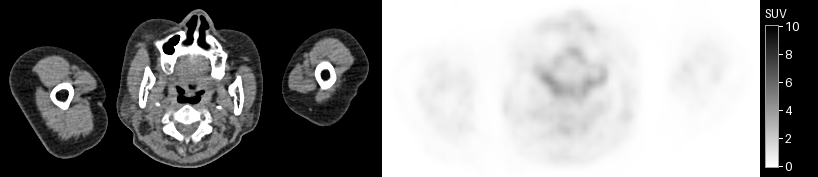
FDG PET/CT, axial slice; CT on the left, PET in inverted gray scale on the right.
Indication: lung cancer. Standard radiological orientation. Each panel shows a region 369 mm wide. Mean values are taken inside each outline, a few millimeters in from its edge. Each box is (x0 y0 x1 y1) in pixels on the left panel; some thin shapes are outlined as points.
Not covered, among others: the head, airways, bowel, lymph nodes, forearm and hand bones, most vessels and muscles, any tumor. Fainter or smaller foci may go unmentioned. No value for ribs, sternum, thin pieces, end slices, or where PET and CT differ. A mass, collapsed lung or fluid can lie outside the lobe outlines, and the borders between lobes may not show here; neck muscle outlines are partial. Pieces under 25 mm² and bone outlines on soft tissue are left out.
Level of the upper cervical spine.
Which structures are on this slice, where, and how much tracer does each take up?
Outlined structures:
Left humerus: (315 61 335 88); SUVmean about 0.5
Right humerus: (51 82 73 109); SUVmean about 0.6
Cervical vertebra: outline 185,105 192,106 199,113 206,110 210,116 207,123 210,132 201,136 197,142 191,136 205,121 203,113 200,118 190,122 178,121 172,113 167,116 166,122 162,121 165,113 175,113 and (164 123 183 139); SUVmean about 1.6
An area of increased uptake lies at the level of the upper neck, near the midline, in front of the spine, covering (158 71 222 96); peak SUV 4.2 in this picture. A focus of increased uptake lies at the level of the upper neck, over 4 cm in front of the spine, near the midline, at (189 49 197 55); peak SUV 3.0 in this picture.